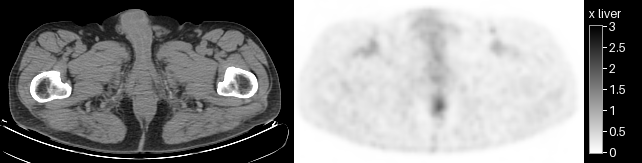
18F-FDG PET/CT, transverse slice; CT on the left, PET in inverted gray scale on the right.
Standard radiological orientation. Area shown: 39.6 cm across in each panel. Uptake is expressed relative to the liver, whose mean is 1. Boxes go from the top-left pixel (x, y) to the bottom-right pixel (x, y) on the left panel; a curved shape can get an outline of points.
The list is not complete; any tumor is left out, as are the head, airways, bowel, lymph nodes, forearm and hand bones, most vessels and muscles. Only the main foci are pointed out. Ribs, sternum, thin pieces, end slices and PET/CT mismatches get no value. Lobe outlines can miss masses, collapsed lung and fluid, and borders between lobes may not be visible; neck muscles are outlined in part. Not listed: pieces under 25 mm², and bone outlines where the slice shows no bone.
Level of the upper thighs, below the pelvic bones.
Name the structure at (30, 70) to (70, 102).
Right femur, mean uptake 0.4 times the liver's.
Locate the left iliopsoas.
At (219, 60) to (226, 67).
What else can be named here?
Right iliopsoas: (57, 62) to (63, 70)
Right gluteus maximus: (38, 109) to (124, 140); mean uptake 0.3 times the liver's
Left gluteus maximus: (164, 105) to (260, 142); mean uptake 0.3 times the liver's
Left femur: (217, 67) to (258, 98); mean uptake 0.3 times the liver's